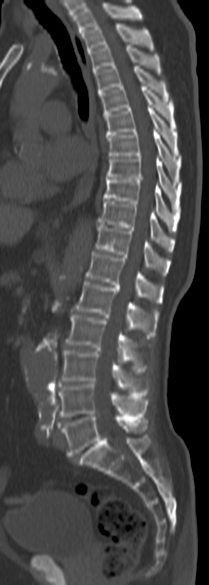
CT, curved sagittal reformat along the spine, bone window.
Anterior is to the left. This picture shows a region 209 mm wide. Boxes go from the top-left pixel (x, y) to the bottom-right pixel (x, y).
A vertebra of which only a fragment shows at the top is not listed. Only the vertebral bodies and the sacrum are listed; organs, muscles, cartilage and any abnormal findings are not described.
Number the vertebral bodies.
Vertebral levels from the top down:
C7: (66, 0) to (84, 11) (only partly shown)
T1: (75, 11) to (94, 28)
T2: (83, 30) to (103, 47)
T3: (91, 48) to (112, 68)
T4: (97, 69) to (119, 89)
T5: (101, 90) to (127, 111)
T6: (107, 111) to (135, 133)
T7: (108, 135) to (139, 155)
T8: (110, 159) to (139, 179)
T9: (107, 180) to (139, 202)
T10: (103, 201) to (136, 227)
T11: (97, 228) to (130, 254)
T12: (89, 255) to (123, 283)
L1: (78, 283) to (113, 314)
L2: (69, 315) to (103, 345)
L3: (63, 351) to (96, 380)
L4: (60, 384) to (94, 416)
L5: (64, 417) to (98, 452)
Sacrum and coccyx: (78, 435) to (175, 575)